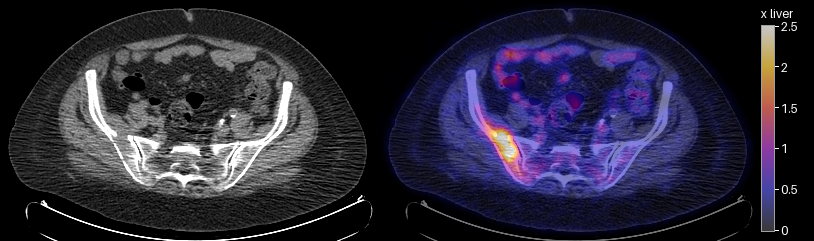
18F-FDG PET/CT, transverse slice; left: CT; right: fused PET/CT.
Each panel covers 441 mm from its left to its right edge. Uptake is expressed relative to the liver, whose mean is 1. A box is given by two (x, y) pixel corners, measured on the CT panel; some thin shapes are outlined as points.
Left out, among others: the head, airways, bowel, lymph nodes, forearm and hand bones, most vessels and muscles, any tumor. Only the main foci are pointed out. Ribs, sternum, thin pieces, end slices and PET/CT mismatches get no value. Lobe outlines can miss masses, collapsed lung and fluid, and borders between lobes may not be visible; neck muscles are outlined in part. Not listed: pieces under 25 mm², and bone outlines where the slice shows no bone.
Pelvis.
The left iliac artery is at (229, 109)-(236, 116). Right iliac artery at (141, 101)-(147, 107). Left iliac vein: (220, 127)-(228, 135). The right iliac vein is at (149, 116)-(157, 125). Left deep back muscles (188, 184)-(211, 197): mean uptake 0.3 times the liver's. Right deep back muscles, (156, 179)-(178, 194), mean uptake 0.4 times the liver's. Left gluteus maximus (232, 166)-(297, 195): mean uptake 0.3 times the liver's. Right gluteus maximus, outline (69, 152) (81, 154) (131, 182) (133, 187) (121, 187) (80, 173) (69, 163), mean uptake 0.3 times the liver's. Left gluteus medius, outline (300, 100) (309, 104) (315, 120) (314, 133) (306, 150) (292, 159) (246, 177) (259, 156) (295, 128), mean uptake 0.3 times the liver's. Right gluteus medius outline (68, 94) (73, 97) (77, 117) (92, 134) (113, 150) (122, 164) (121, 170) (108, 166) (64, 138) (60, 130) (59, 112) (60, 105): mean uptake 0.3 times the liver's. The left gluteus minimus is at (283, 109)-(294, 133). Right gluteus minimus at outline (81, 83) (85, 89) (87, 110) (102, 136) (87, 125) (80, 113) (78, 87). Left iliopsoas, outline (279, 98) (278, 118) (269, 133) (256, 140) (239, 138) (234, 134) (230, 121) (236, 114) (247, 114) (255, 130) (273, 120), mean uptake 0.3 times the liver's. The right iliopsoas is at (99, 98)-(148, 133), mean uptake 0.5 times the liver's. Left ilium, outline (284, 82) (291, 83) (291, 90) (283, 129) (257, 153) (244, 173) (231, 186) (223, 188) (231, 171) (229, 163) (238, 144) (260, 140) (275, 126) (280, 113), mean uptake 0.6 times the liver's. Right ilium, outline (89, 70) (95, 72) (96, 98) (101, 116) (118, 134) (134, 138) (140, 158) (138, 164) (147, 184) (132, 177) (114, 144) (92, 118) (85, 78), mean uptake 0.9 times the liver's outside the focus. The sacrum is at (135, 138)-(236, 186), mean uptake 0.7 times the liver's.
A focus of increased uptake lies in the right ilium, at (113, 131)-(135, 160); peak above 2.5 times the liver's mean, the top of the scale.